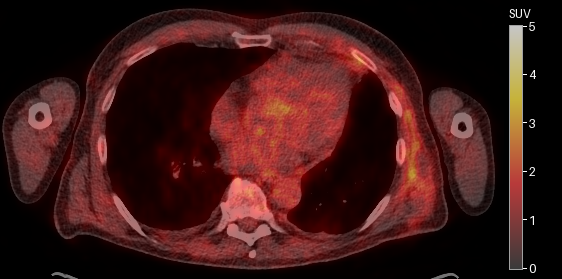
FDG PET/CT, axial slice; fused image.
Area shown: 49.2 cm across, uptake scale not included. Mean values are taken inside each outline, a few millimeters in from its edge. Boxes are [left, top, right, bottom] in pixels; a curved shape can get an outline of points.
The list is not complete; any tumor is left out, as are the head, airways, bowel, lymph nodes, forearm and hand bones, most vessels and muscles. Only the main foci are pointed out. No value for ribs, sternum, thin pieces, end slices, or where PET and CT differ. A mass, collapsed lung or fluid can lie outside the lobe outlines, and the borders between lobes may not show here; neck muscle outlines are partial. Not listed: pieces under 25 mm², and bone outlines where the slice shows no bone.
The slice passes through the chest.
Structures:
Left lower lobe: [288, 121, 396, 233]; SUVmean about 0.4
Right lower lobe: [106, 120, 230, 233]; SUVmean about 0.4
Right middle lobe: [107, 44, 273, 143]; SUVmean about 0.3
Left upper lobe: [346, 72, 396, 137]; SUVmean about 0.3
Myocardium: outline 326,63 344,70 347,77 350,86 347,113 328,145 314,153 303,154 300,149 316,140 334,116 340,100 337,78 325,71 312,74 287,105 271,106 271,101 301,72 314,64; SUVmean about 1.3
Left atrium: [224, 129, 297, 169]; SUVmean about 1.7
Right atrium: [208, 90, 240, 140]; SUVmean about 1.3
Left ventricle: [264, 72, 339, 149]; SUVmean about 1.6
Right ventricle: [243, 57, 313, 102]; SUVmean about 1.3
Aorta: [272, 178, 300, 208] and [246, 109, 253, 120]; SUVmean about 1.8
Left deep back muscles: [257, 238, 307, 257]; SUVmean about 0.9
Right deep back muscles: [197, 238, 245, 256]; SUVmean about 1.1
Left humerus: [451, 113, 472, 138]; SUVmean about 0.5
Right humerus: [28, 102, 51, 128]; SUVmean about 0.7
Sternum: [235, 33, 271, 46]
Vertebrae (parts of two levels): [226, 181, 268, 220] and [228, 227, 270, 243] and [249, 251, 255, 257]; SUVmean about 1.7
Right ribs: [127, 47, 154, 65] and [103, 89, 114, 111] and [98, 137, 106, 163] and [114, 197, 145, 236] and [209, 212, 228, 233]
Left ribs: [352, 50, 376, 71] and [389, 94, 400, 116] and [397, 140, 404, 165] and [358, 197, 388, 231] and [267, 213, 283, 231]
There is a focus of increased uptake in the chest, left of the midline (peak SUV 3.1 in this picture), at [409, 170, 414, 176].